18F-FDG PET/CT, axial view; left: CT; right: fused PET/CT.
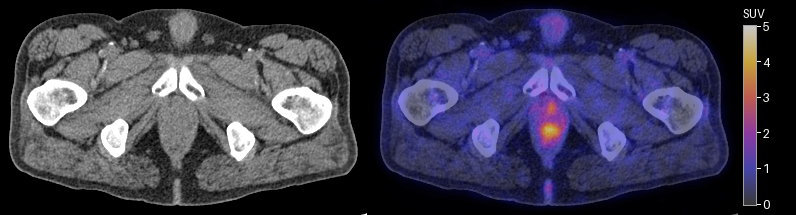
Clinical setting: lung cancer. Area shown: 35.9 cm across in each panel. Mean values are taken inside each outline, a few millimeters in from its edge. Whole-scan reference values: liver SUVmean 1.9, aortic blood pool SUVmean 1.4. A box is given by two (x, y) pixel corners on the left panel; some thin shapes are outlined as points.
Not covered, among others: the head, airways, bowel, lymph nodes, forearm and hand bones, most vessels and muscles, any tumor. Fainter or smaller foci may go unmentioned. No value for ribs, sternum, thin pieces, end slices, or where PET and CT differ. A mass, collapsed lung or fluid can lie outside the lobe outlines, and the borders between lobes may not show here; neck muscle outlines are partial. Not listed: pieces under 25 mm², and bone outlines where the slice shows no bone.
Pelvic level.
Outlined structures:
- Left gluteus maximus: (199, 131)-(341, 188); SUVmean 0.5
- Right gluteus maximus: (22, 125)-(157, 185); SUVmean 0.5
- Left iliopsoas: (265, 62)-(292, 84); SUVmean 0.7
- Right iliopsoas: (68, 52)-(98, 79); SUVmean 0.7
- Left ischium: (227, 122)-(254, 161); SUVmean 0.9
- Left pubic bone: (179, 65)-(204, 104); SUVmean 1.1
- Right ischium: (101, 119)-(127, 156); SUVmean 1.0
- Right pubic bone: (152, 68)-(175, 96); SUVmean 1.2
- Left femur: (272, 87)-(331, 133); SUVmean 0.6
- Right femur: (27, 79)-(86, 125); SUVmean 0.6
There is increased uptake outside the named organs at (174, 127)-(183, 132) (peak SUV 4.4 in this picture).